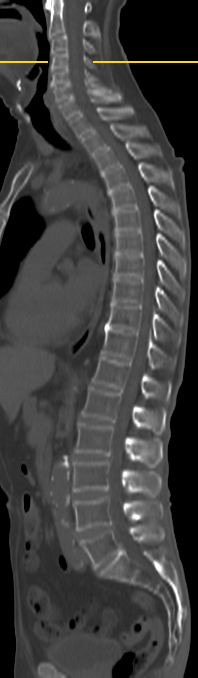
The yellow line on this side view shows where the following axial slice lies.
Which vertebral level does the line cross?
The line crosses the C4 vertebral body.
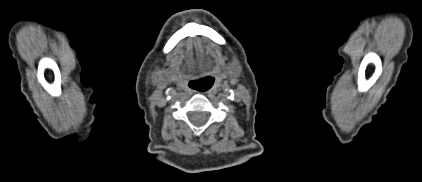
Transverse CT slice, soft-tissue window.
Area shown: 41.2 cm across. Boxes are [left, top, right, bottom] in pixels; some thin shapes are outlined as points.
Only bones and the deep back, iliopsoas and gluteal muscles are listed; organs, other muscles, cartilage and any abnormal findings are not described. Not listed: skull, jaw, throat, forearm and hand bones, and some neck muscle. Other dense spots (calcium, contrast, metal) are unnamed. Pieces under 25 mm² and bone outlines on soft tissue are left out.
[{"structure": "C4", "location": "outline 194,94 204,96 213,108 218,108 219,102 227,107 227,110 219,110 224,113 223,120 213,121 199,133 194,133 181,118 174,118 177,108 171,107 179,102 179,107 183,108"}, {"structure": "left humerus", "location": "[358, 52, 381, 92]"}, {"structure": "right humerus", "location": "[38, 57, 60, 96]"}]